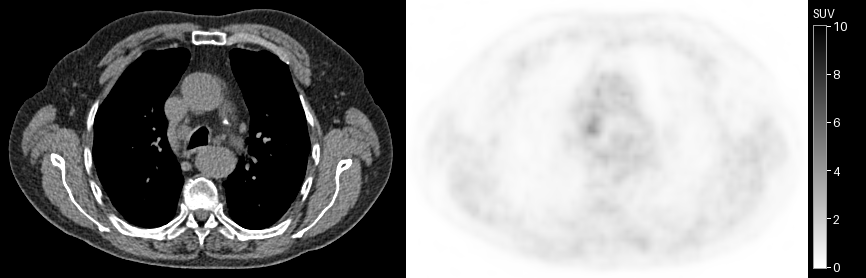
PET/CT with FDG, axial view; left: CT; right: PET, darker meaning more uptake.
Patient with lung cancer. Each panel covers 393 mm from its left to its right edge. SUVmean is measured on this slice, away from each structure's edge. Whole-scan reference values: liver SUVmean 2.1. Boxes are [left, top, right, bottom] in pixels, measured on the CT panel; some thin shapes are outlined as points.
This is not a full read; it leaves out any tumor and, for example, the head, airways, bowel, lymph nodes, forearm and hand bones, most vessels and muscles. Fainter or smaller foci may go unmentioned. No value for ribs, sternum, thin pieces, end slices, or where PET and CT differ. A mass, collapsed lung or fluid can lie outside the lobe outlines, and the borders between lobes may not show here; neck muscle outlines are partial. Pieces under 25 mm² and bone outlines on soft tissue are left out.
Thoracic level.
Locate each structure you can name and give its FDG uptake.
Lower lobe of the left lung: [223, 161, 248, 187]. Upper lobe of the left lung, [225, 49, 309, 228], mean SUV 0.4, well below the liver. Upper lobe of the right lung [94, 49, 188, 227]: mean SUV 0.3, well below the liver. Aorta [182, 72, 222, 111] and [196, 146, 236, 177]: mean SUV 1.7, below the liver. The left paraspinal muscles are at [206, 232, 238, 251], mean SUV 1.2. The right paraspinal muscles are at [162, 231, 196, 253], mean SUV 1.1. Left scapula at outline 345,159 349,159 351,163 339,174 338,190 332,204 300,236 293,236 311,224 331,202 336,190 336,168 338,163. Right scapula at outline 52,154 60,156 64,161 65,182 76,203 85,213 108,230 100,230 97,224 84,214 71,200 63,183 60,168 51,161. The sternum is at [192, 31, 225, 44]. Vertebrae (parts of two levels): [185, 178, 216, 210] and [186, 215, 196, 227] and [205, 215, 216, 227] and [168, 228, 184, 237] and [220, 228, 233, 237] and [196, 231, 208, 243]. Right ribs at [88, 103, 96, 130] and [85, 147, 91, 173] and [91, 180, 101, 203] and outline 182,205 186,210 184,220 162,239 122,233 109,217 116,217 133,228 156,229 175,219. Left ribs at [300, 95, 313, 125] and [313, 144, 319, 165] and [302, 177, 311, 200] and outline 220,204 222,213 244,229 270,229 290,220 281,233 241,239 217,218 216,210.
A focus of increased uptake lies in the chest, near the midline, at [180, 117, 191, 134]; SUV up to 4.0 here.